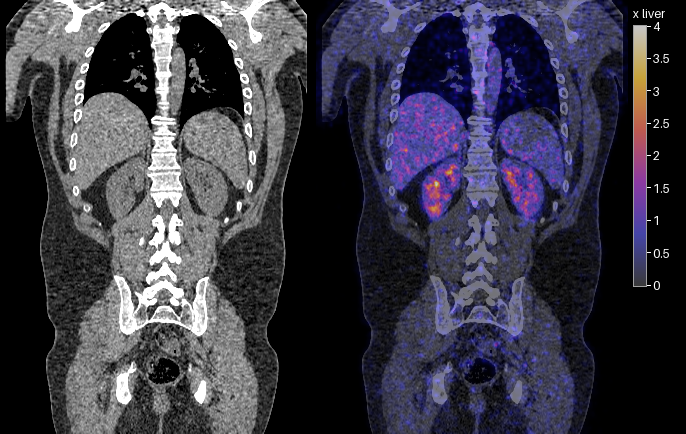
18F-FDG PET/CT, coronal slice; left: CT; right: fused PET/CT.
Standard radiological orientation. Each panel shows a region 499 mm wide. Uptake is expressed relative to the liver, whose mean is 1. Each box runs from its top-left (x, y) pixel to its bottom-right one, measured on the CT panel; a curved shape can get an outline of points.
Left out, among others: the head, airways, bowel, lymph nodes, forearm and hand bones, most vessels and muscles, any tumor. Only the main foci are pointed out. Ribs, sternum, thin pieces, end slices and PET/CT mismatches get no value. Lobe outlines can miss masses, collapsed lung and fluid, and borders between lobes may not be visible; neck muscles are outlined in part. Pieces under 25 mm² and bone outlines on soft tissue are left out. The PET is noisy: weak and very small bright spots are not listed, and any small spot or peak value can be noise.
The plane lies in the back part of the trunk.
| Structure | Location | Uptake |
|---|---|---|
| right adrenal gland | (140, 148) to (144, 157) | - |
| left kidney | (184, 158) to (226, 216) | mean uptake 1.3 times the liver's |
| right kidney | (105, 158) to (143, 219) | mean uptake 1.6 times the liver's |
| liver | (75, 94) to (146, 190) | here 1.0 times the whole liver's mean |
| left lower lobe | (180, 57) to (243, 129) | mean uptake 0.3 times the liver's |
| right lower lobe | (83, 59) to (154, 122) | mean uptake 0.4 times the liver's |
| right middle lobe | (86, 70) to (122, 80) | - |
| left upper lobe | (177, 16) to (240, 90) | mean uptake 0.3 times the liver's |
| right upper lobe | (88, 16) to (150, 74) | mean uptake 0.2 times the liver's |
| spleen | (184, 113) to (247, 190) | mean uptake 0.7 times the liver's |
| aorta | (170, 50) to (185, 116) | mean uptake 0.7 times the liver's |
| left deep back muscles | (174, 227) to (211, 282) and (168, 0) to (182, 5) | mean uptake 0.1 times the liver's |
| right deep back muscles | (124, 249) to (154, 286) and (144, 0) to (154, 3) | mean uptake 0.1 times the liver's |
| left gluteus maximus | (212, 301) to (256, 433) | mean uptake 0.2 times the liver's |
| right gluteus maximus | (65, 301) to (101, 433) | mean uptake 0.2 times the liver's |
| left gluteus medius | (206, 283) to (221, 320) | mean uptake 0.2 times the liver's |
| right gluteus medius | (104, 282) to (119, 336) | mean uptake 0.2 times the liver's |
| left psoas | (182, 194) to (192, 216) | - |
| right psoas | (132, 194) to (151, 226) | mean uptake 0.1 times the liver's |
| left ilium | (192, 277) to (208, 335) | mean uptake 0.3 times the liver's |
| left ischium | (194, 380) to (205, 402) | mean uptake 0.2 times the liver's |
| left hip bone | (188, 365) to (190, 370) | - |
| right ilium | (115, 276) to (134, 333) | mean uptake 0.3 times the liver's |
| right ischium | (116, 364) to (135, 404) | mean uptake 0.3 times the liver's |
| sacrum | (132, 293) to (193, 330) and (169, 296) to (178, 305) | mean uptake 0.4 times the liver's |
| left scapula | outline (253, 0) (268, 0) (259, 7) (250, 21) (251, 27) (260, 34) (260, 39) (255, 43) (250, 39) (249, 26) (246, 19) (238, 12) (238, 10) (245, 9) and (223, 3) to (231, 8) | mean uptake 0.4 times the liver's |
| right scapula | outline (54, 0) (72, 0) (79, 7) (92, 7) (101, 3) (82, 16) (77, 31) (66, 31) (65, 26) (72, 17) (71, 9) (65, 3) | mean uptake 0.3 times the liver's |
| vertebrae (parts of 17 levels) | (149, 3) to (173, 12) and (165, 9) to (180, 20) and (147, 12) to (156, 21) and (152, 26) to (171, 43) and (153, 44) to (171, 58) and (155, 59) to (170, 74) and (157, 72) to (170, 88) and (157, 91) to (167, 103) and (162, 107) to (167, 109) and (153, 111) to (171, 119) and (152, 122) to (173, 134) and (153, 136) to (175, 150) and (149, 154) to (179, 169) and (147, 173) to (182, 190) and (151, 192) to (180, 206) and (152, 214) to (164, 242) and (169, 214) to (182, 242) and (175, 232) to (179, 244) and (149, 233) to (156, 245) and (140, 238) to (142, 244) and (154, 242) to (175, 261) and (149, 257) to (153, 264) and (176, 257) to (180, 263) and outline (164, 262) (170, 272) (174, 274) (174, 281) (168, 273) (159, 275) (156, 279) (150, 278) (150, 273) (156, 273) and (146, 274) to (149, 283) and (146, 280) to (182, 297) | mean uptake 0.5 times the liver's |
| right ribs | (136, 10) to (143, 15) and (98, 22) to (109, 31) and (147, 28) to (151, 33) and (85, 47) to (93, 56) and (80, 65) to (87, 72) and (75, 79) to (83, 88) and (75, 94) to (82, 105) and (74, 110) to (81, 122) and (70, 133) to (76, 146) and (69, 157) to (75, 169) and (73, 186) to (78, 195) and (83, 204) to (89, 212) | - |
| left ribs | (181, 9) to (192, 15) and (205, 16) to (220, 25) and (173, 26) to (178, 33) and (228, 41) to (236, 49) and (235, 59) to (242, 68) and (240, 75) to (248, 83) and (243, 88) to (250, 97) and (244, 103) to (250, 113) and (244, 123) to (250, 137) and (249, 150) to (254, 165) and (247, 180) to (251, 191) and (237, 202) to (240, 210) and (224, 217) to (227, 222) | - |
On PET there is increased uptake at (187, 170) to (200, 185), (200, 196) to (203, 200) and (213, 173) to (215, 178), in or next to the left kidney (highest among them: peak uptake 3.2 times the liver's mean). On PET there is increased uptake at (110, 180) to (123, 197), (112, 202) to (123, 213) and (129, 164) to (139, 175), in or next to the right kidney (highest among them: peak over 4 x liver, where the scale ends).